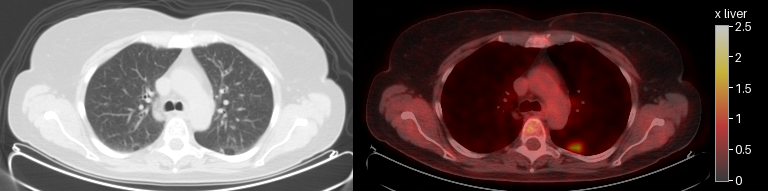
PET/CT with FDG, transverse slice (lung window); left: CT; right: fused PET/CT.
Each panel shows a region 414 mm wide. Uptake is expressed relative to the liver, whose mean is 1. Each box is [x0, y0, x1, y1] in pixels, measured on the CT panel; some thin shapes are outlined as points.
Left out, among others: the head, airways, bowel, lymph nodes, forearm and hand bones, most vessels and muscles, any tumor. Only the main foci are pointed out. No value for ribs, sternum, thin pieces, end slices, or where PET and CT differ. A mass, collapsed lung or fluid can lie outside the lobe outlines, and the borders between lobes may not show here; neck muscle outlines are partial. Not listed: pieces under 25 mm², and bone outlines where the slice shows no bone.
Chest.
| Structure | Location | Uptake |
|---|---|---|
| lower lobe of the left lung | [194, 133, 209, 147] and [228, 147, 241, 154] | - |
| upper lobe of the left lung | [191, 42, 273, 151] | about 0.2 x liver |
| upper lobe of the right lung | [85, 42, 181, 151] | about 0.2 x liver |
| aorta | [172, 68, 211, 128] | about 0.8 x liver |
| left paraspinal muscles | [179, 156, 202, 168] | - |
| right paraspinal muscles | [146, 155, 171, 169] | about 0.4 x liver |
| left scapula | [256, 118, 306, 164] | - |
| right scapula | outline 49,111 57,115 64,131 68,135 93,153 97,158 88,157 86,150 80,144 70,139 54,118 45,118 45,114 | - |
| sternum | [169, 35, 192, 47] | - |
| vertebra | outline 172,119 183,121 188,133 187,143 197,149 201,156 187,153 174,161 165,153 155,150 166,146 172,151 178,151 184,146 178,137 172,137 168,141 164,139 167,124 | about 1.0 x liver |
| right ribs | [137, 36, 143, 40] and [85, 67, 95, 82] and [79, 102, 84, 118] and [92, 139, 127, 157] | - |
| left ribs | [215, 36, 221, 40] and [263, 67, 273, 84] and [271, 106, 277, 126] and outline 256,147 258,147 257,150 251,156 237,161 225,160 202,150 203,148 223,156 237,156 | - |
A focus of increased uptake lies in the left lung field, at [214, 145, 223, 150]; up to 1.7 x liver.